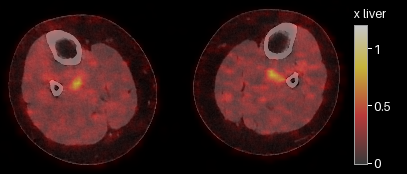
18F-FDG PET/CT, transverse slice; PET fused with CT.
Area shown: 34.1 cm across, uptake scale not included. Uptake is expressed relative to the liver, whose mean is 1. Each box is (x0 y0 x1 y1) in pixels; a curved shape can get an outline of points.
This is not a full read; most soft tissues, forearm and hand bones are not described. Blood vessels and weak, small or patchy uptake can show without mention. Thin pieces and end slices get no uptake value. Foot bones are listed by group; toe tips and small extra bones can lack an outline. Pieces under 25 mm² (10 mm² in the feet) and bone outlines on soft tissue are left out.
Lower legs.
Structures:
- Left fibula: (287 72 298 86)
- Right fibula: (50 80 61 96)
- Left tibia: (264 21 296 59); mean uptake 0.1 times the liver's
- Right tibia: (45 29 81 65); mean uptake 0.1 times the liver's